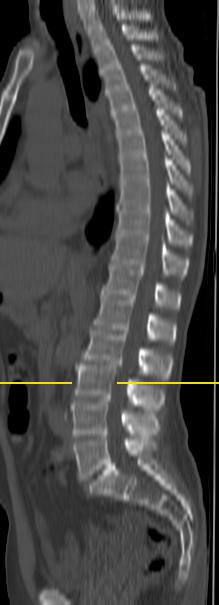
The yellow line on this side view shows where the following axial slice lies.
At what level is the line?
The line crosses the L3 vertebral body.
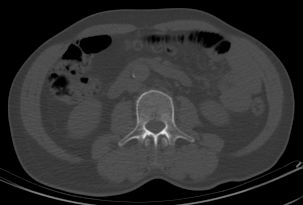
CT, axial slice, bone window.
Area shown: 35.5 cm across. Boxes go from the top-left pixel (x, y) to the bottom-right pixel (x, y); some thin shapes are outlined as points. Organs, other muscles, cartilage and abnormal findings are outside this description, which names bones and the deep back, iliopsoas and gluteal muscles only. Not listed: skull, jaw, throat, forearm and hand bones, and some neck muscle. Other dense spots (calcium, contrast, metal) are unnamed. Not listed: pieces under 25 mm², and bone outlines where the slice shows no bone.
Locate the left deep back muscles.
At (161, 143) to (214, 177).
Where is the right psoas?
At (111, 102) to (132, 134).
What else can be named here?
L3 vertebra: (118, 90) to (193, 145)
Right deep back muscles: (100, 144) to (151, 180)
Left psoas: (178, 97) to (197, 130)